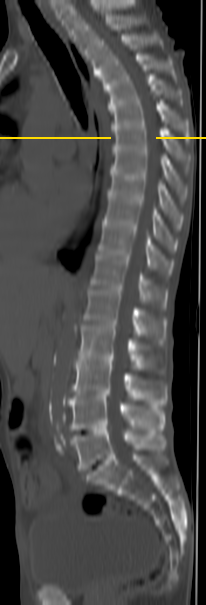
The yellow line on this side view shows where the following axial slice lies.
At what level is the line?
The slice is at T7.
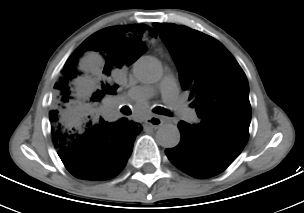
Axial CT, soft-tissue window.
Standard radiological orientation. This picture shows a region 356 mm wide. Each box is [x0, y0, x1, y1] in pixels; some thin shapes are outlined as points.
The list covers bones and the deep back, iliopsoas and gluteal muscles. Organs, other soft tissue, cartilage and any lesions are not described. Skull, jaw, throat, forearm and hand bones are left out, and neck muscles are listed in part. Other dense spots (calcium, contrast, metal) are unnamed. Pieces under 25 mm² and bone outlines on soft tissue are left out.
T7 vertebra: [132, 136, 159, 168] and [132, 170, 171, 186]. The left 3rd rib is at [196, 24, 216, 37]. Left 4th rib at [237, 57, 250, 78]. The left 5th rib is at [249, 94, 256, 106]. The left 6th rib is at [249, 120, 256, 136]. Left 7th rib: [217, 153, 245, 180]. Right 4th rib at [52, 52, 69, 76]. Right 5th rib: [43, 94, 50, 106]. The right 6th rib is at [42, 119, 50, 136]. Right 7th rib at [49, 150, 64, 174]. The right 8th rib is at [109, 165, 131, 183]. Sternum: [134, 12, 164, 21]. Left scapula at [245, 134, 281, 160]. Right scapula: [21, 145, 55, 170]. Left deep back muscles at [154, 180, 186, 198]. Right deep back muscles at [113, 181, 145, 198].